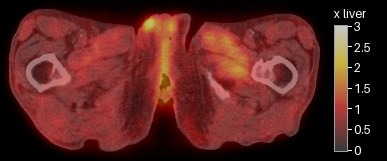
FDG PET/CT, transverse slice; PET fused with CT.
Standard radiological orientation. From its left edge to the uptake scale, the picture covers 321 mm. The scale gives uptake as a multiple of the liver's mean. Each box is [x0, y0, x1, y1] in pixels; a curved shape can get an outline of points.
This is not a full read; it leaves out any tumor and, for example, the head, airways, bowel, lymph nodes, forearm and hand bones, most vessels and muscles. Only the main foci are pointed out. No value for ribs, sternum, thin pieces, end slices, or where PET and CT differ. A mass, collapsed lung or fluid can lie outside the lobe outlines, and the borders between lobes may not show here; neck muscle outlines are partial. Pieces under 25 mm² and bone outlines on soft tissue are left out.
Pelvic level.
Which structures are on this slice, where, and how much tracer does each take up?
Outlined structures:
Left gluteus maximus: [217, 101, 297, 139]; mean uptake 0.7 times the liver's
Right gluteus maximus: [27, 96, 108, 137]; mean uptake 0.8 times the liver's
Left inferior pubic (ischiopubic) ramus and ischium: [206, 70, 228, 100]
Left femur: [252, 55, 297, 93]; mean uptake 0.6 times the liver's
Right femur: [26, 53, 70, 90]; mean uptake 0.5 times the liver's
Further areas of uptake in the abdomen or pelvis: [145, 19, 153, 28]; peak uptake 2.6 times the liver's mean.